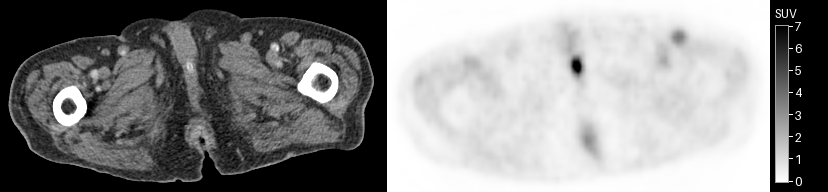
FDG PET/CT, transverse slice; left: CT; right: PET, darker meaning more uptake.
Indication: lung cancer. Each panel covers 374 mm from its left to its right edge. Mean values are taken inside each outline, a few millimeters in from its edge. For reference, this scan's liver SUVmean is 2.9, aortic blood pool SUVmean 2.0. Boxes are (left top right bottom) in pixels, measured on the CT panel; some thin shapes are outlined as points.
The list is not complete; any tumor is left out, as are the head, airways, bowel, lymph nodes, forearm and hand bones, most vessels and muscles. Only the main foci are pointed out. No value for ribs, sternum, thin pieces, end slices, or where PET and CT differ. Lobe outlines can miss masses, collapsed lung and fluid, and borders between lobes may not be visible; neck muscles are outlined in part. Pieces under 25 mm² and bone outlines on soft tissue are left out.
Level of the upper thighs, below the pelvic bones.
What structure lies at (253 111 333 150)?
Left gluteus maximus, SUVmean about 0.7.
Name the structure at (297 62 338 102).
Left femur, SUVmean about 0.6.
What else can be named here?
Right femur: (53 86 86 126); SUVmean about 0.5
Right gluteus maximus: (68 136 149 167); SUVmean about 0.9
Focal uptake in the region below the hip bones, right of the midline, at (185 58 194 73): peak over SUV 7, where the scale ends.